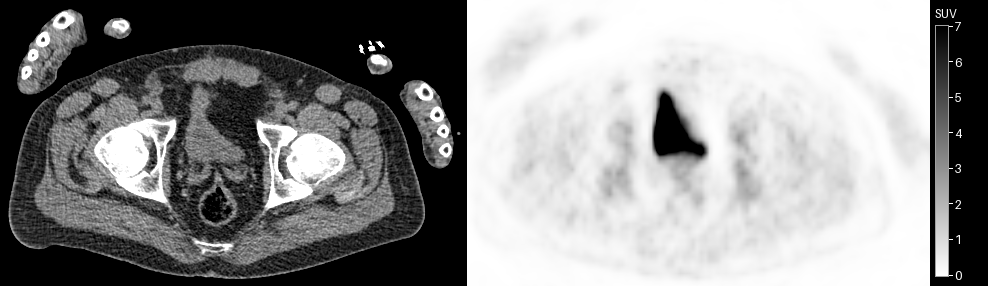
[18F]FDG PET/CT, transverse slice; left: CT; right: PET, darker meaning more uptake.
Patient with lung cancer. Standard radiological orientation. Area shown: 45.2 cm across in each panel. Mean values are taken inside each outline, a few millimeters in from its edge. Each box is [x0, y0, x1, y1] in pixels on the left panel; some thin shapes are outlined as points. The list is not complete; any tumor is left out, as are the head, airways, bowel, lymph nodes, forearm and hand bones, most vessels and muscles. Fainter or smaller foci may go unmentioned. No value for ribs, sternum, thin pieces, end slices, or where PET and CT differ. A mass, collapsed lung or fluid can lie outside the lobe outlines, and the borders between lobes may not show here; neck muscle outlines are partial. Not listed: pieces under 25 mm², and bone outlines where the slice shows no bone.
The slice passes through the pelvis.
| Structure | Location | Uptake |
|---|---|---|
| urinary bladder | [186, 100, 243, 162] | peak above SUV 7, the top of the scale |
| left femoral artery | [288, 100, 298, 110] | - |
| right external iliac or femoral artery | [142, 95, 150, 103] | - |
| left external iliac or femoral vein | [274, 103, 287, 117] | - |
| right external iliac or femoral vein | [151, 98, 163, 113] | - |
| left gluteus maximus | outline 381,192 389,197 389,208 363,227 331,234 249,262 242,262 234,256 250,235 276,221 304,212 355,205 | SUVmean 0.8 |
| right gluteus maximus | outline 47,188 58,188 87,200 129,206 157,218 186,241 189,257 176,259 141,240 53,219 41,207 41,197 | SUVmean 0.6 |
| right gluteus medius | [48, 138, 81, 188] | SUVmean 0.9 |
| right gluteus minimus | outline 76,152 81,155 92,173 103,180 103,184 91,182 79,174 74,163 | - |
| left iliopsoas | [296, 104, 332, 130] | SUVmean 0.7 |
| right iliopsoas | [107, 95, 138, 119] | SUVmean 0.5 |
| left hip bone around the acetabulum | [256, 120, 310, 210] | SUVmean 1.7 |
| right hip bone around the acetabulum | [117, 120, 175, 204] | SUVmean 1.6 |
| sacrum | [201, 241, 232, 251] | - |
| left femur | [286, 133, 346, 185] and [340, 190, 356, 198] | SUVmean 0.8 |
| right femur | [94, 126, 148, 177] | SUVmean 0.6 |